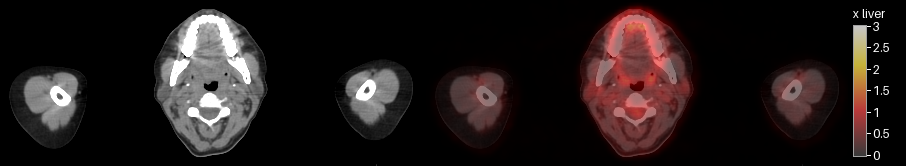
PET/CT with FDG, transverse slice; left: CT; right: fused PET/CT.
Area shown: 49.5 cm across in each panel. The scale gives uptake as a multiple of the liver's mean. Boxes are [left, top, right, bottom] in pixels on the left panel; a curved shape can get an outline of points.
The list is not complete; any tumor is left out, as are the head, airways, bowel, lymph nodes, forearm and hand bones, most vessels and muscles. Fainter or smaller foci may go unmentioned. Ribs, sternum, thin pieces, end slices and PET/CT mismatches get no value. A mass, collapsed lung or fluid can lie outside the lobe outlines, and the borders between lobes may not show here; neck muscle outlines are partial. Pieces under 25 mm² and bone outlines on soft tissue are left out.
Level of the upper cervical spine.
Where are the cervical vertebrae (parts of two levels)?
At [203, 93, 215, 101] and [200, 98, 225, 107] and [188, 108, 197, 116] and [203, 108, 229, 125].
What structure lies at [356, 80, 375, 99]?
Left humerus, mean uptake 0.2 times the liver's.
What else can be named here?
Right humerus: [51, 86, 70, 105]; mean uptake 0.2 times the liver's